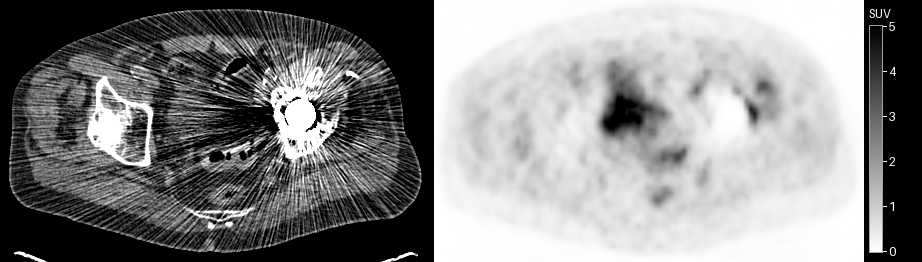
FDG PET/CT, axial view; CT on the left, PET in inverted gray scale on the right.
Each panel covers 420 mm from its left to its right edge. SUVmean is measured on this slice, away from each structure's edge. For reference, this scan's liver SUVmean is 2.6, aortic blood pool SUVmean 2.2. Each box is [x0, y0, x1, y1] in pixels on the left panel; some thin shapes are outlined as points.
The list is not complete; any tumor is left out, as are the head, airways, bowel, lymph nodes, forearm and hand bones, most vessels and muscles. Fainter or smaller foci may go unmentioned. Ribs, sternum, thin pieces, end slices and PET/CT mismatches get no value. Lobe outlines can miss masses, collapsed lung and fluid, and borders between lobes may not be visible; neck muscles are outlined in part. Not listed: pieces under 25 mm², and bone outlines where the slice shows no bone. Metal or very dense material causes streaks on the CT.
Pelvic level.
Urinary bladder, [170, 88, 197, 126], peak over SUV 5, where the scale ends. The left external iliac or femoral artery is at [264, 68, 277, 84]. Right external iliac or femoral artery at [132, 65, 144, 78]. Left external iliac or femoral vein at [255, 83, 266, 101]. Right external iliac or femoral vein: [142, 74, 158, 89]. The left gluteus maximus is at outline 386,150 394,154 394,172 385,186 327,199 277,224 252,221 253,214 265,202 293,182 336,166 361,162, SUVmean about 0.7. Right gluteus maximus [36, 162, 191, 229]: SUVmean about 0.8. Left gluteus medius at [350, 139, 374, 153]. Right gluteus medius [27, 86, 72, 158]: SUVmean about 1.0. Right gluteus minimus outline 73,85 80,86 80,112 87,138 104,156 79,144 68,125 65,97: SUVmean about 0.9. Left iliopsoas at [318, 51, 335, 62]. Right iliopsoas, [84, 62, 144, 101], SUVmean about 0.8. The left hip bone is at [270, 68, 334, 159], SUVmean about 0.6. Right ilium and acetabulum [88, 77, 152, 165]: SUVmean about 0.6. Sacrum: outline 187,208 193,211 252,209 243,215 233,216 229,226 225,224 224,219 220,221 213,219 214,227 209,227 208,218 195,215. Left femur, [284, 99, 316, 131], SUVmean about 0.1.
Increased uptake in or close to the urinary bladder lies at [169, 94, 213, 132]; peak over SUV 5, where the scale ends.